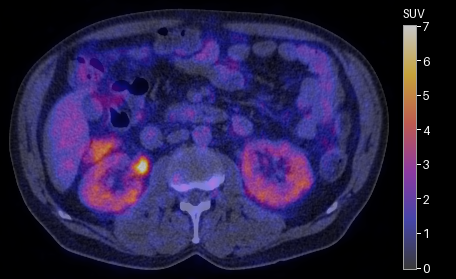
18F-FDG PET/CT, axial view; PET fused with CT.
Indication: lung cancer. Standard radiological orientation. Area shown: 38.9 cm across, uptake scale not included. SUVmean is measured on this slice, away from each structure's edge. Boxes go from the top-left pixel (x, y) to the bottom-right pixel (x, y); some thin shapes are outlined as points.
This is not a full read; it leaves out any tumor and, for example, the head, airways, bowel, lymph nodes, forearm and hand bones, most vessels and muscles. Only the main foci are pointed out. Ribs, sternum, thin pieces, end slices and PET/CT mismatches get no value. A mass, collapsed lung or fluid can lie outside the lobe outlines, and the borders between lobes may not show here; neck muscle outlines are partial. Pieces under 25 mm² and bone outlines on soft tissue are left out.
Abdominal level.
Gallbladder (82, 99) to (101, 119): mean SUV 1.6. The left kidney is at (242, 139) to (312, 204), mean SUV 3.1. Right kidney, (79, 154) to (141, 210), mean SUV 3.2. The liver is at (43, 87) to (92, 190), mean SUV 1.9. Pancreas: (168, 105) to (181, 113). The aorta is at (191, 125) to (212, 144), mean SUV 1.8. IVC at (167, 130) to (187, 142). The left paraspinal muscles are at (202, 208) to (273, 253), mean SUV 0.6. Right paraspinal muscles, (119, 211) to (189, 252), mean SUV 0.7. Left psoas muscle, (225, 160) to (241, 195), mean SUV 0.8. Right psoas muscle (147, 160) to (166, 199): mean SUV 0.9. The vertebra is at (174, 177) to (223, 190) and outline (182, 202) (189, 203) (193, 207) (199, 203) (209, 202) (209, 207) (199, 213) (196, 224) (196, 236) (198, 237) (196, 243) (193, 241) (193, 219) (187, 210) (180, 209). Right rib at (59, 211) to (70, 218). The left rib is at (327, 202) to (336, 212).
Increased uptake in or close to the left kidney lies at (298, 181) to (306, 185); SUV up to 4.3 here. On PET there is increased uptake at (94, 144) to (111, 162), (125, 191) to (135, 201) and (133, 157) to (148, 174), in or next to the right kidney (brightest of these: peak above the display maximum of SUV 7).